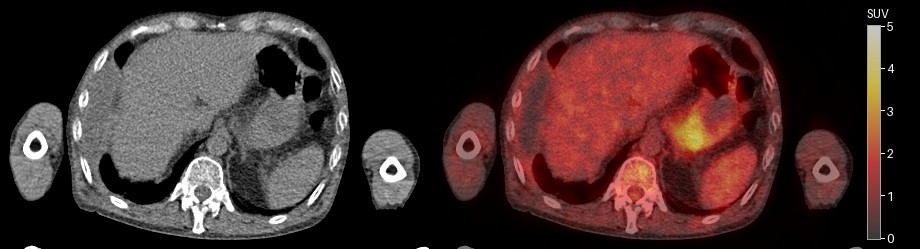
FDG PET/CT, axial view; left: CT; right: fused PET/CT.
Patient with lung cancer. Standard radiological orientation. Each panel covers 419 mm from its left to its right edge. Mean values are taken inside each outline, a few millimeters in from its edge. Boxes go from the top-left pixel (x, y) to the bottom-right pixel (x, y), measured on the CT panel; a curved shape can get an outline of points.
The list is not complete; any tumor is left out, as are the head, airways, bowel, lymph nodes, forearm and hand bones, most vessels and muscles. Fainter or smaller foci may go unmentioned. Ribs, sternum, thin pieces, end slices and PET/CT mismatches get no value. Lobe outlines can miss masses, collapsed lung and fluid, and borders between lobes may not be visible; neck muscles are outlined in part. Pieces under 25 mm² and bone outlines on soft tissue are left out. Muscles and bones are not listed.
Lower chest and upper abdomen.
[{"structure": "left adrenal gland", "location": "(241, 149) to (246, 162)"}, {"structure": "liver", "location": "(108, 32) to (272, 179)", "uptake": "SUVmean 1.6"}, {"structure": "left lower lobe", "location": "(299, 48) to (310, 64)"}, {"structure": "right lower lobe", "location": "outline (106, 156) (109, 156) (120, 179) (142, 185) (158, 185) (189, 158) (163, 198) (136, 202) (113, 192) (106, 184) (102, 168)", "uptake": "SUVmean 0.6"}, {"structure": "right middle lobe", "location": "(116, 45) to (130, 62)"}, {"structure": "left upper lobe", "location": "(299, 43) to (323, 67)"}, {"structure": "spleen", "location": "(267, 146) to (323, 208)", "uptake": "SUVmean 1.9"}, {"structure": "stomach", "location": "(237, 42) to (304, 148)", "uptake": "SUVmean 1.6; within 1 cm of its outline or inside it: peak SUV 4.2 in this picture"}, {"structure": "aorta", "location": "(207, 134) to (227, 155)", "uptake": "SUVmean 1.3"}, {"structure": "inferior vena cava", "location": "(188, 122) to (198, 128)"}]